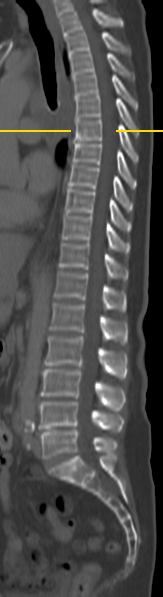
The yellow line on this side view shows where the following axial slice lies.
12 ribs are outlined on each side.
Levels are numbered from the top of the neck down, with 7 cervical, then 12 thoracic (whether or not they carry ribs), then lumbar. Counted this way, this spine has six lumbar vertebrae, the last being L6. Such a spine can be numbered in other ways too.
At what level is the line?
The line crosses the T7 vertebral body.
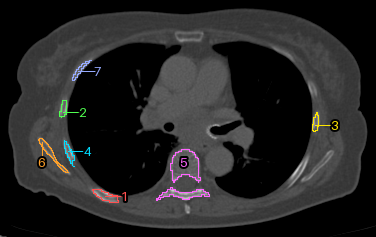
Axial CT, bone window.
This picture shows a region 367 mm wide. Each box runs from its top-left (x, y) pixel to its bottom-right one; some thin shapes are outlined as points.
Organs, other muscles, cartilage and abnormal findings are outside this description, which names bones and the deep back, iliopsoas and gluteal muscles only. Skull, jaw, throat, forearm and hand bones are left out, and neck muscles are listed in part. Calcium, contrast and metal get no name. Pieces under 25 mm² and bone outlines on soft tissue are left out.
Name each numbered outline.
1: right 7th rib
2: right 5th rib
3: left 6th rib
4: right 6th rib
5: T7 vertebra
6: right scapula
7: right 4th rib
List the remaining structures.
Part of T6: (184, 203) to (189, 213)
Left 4th rib: (273, 47) to (294, 62)
Left 5th rib: (309, 81) to (315, 97)
Left 7th rib: (287, 155) to (308, 188)
Sternum: (175, 32) to (203, 41)
Left scapula: (303, 151) to (333, 180)
Left deep back muscles: (192, 198) to (229, 214)
Right deep back muscles: (144, 198) to (181, 214)